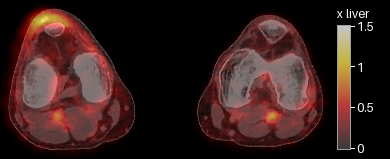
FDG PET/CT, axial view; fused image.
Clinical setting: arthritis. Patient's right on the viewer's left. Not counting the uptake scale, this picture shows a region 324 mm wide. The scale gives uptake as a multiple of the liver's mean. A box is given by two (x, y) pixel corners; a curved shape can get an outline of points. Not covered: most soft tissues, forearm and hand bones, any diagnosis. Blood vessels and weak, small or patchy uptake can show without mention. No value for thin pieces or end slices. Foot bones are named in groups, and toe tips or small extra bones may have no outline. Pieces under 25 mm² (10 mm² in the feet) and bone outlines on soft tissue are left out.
Knee region.
Left femur, (219, 49)-(309, 109), mean uptake 0.1 times the liver's. The right femur is at (73, 52)-(111, 102) and (23, 58)-(57, 106), mean uptake 0.1 times the liver's. Left patella (261, 20)-(286, 39): mean uptake 0.1 times the liver's. The right patella is at (46, 21)-(63, 34).
Focal uptake in the right knee region, next to the right patella, at (31, 13)-(64, 27): peak uptake 1.2 times the liver's mean. Blood vessels and other physiologic uptake can look like this, as can disease.